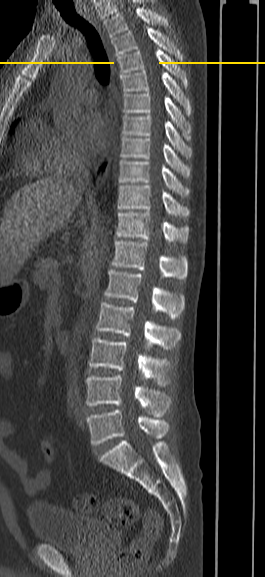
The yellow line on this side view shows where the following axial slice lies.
The line crosses the T4 vertebral body.
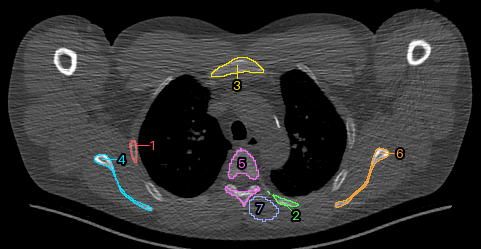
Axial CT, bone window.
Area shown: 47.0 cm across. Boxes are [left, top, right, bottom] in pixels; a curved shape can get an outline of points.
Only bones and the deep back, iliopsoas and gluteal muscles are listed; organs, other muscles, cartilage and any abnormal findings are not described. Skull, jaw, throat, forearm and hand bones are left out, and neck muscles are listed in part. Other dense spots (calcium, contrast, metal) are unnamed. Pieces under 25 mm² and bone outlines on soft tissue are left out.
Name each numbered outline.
1: right 3rd rib
2: left 5th rib
3: sternum
4: right scapula
5: T4 vertebra
6: left scapula
7: left deep back muscles
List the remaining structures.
Part of T5: [226, 185, 235, 189]
Left 2nd rib: [297, 65, 316, 81]
Left 3rd rib: [346, 119, 355, 147]
Left 4th rib: [333, 170, 345, 190]
Right 2nd rib: [154, 77, 172, 95]
Right 4th rib: [146, 183, 162, 201]
Right 5th rib: [189, 196, 209, 204]
Left humerus: [406, 38, 431, 66]
Right humerus: [53, 46, 77, 76]
Right deep back muscles: [208, 196, 239, 219]